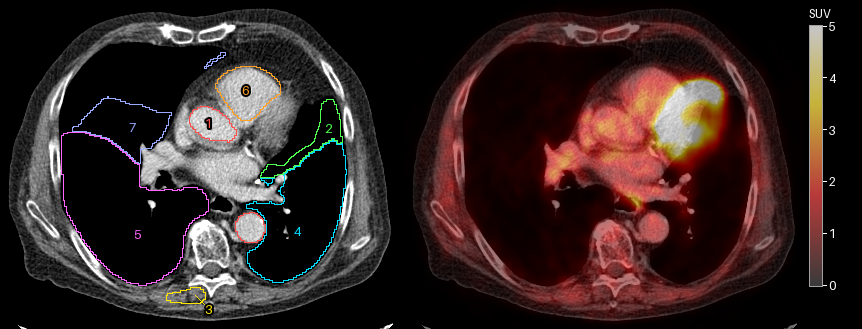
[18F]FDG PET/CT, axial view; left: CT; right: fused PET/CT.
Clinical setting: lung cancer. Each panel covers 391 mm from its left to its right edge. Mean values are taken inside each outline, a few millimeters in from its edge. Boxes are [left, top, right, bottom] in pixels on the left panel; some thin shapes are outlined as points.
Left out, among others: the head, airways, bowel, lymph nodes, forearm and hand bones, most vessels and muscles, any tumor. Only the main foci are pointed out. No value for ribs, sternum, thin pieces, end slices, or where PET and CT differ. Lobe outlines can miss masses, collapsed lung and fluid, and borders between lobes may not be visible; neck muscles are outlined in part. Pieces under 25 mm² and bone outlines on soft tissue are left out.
Chest.
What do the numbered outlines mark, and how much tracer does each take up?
1: aorta, mean SUV 1.9
2: upper lobe of the left lung, mean SUV 0.6
3: right paraspinal muscles, mean SUV 0.9
4: lower lobe of the left lung, mean SUV 0.3
5: lower lobe of the right lung, mean SUV 0.3
6: right ventricle, mean SUV 2.0
7: middle lobe of the right lung, mean SUV 0.4
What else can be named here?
Upper lobe of the right lung: [60, 44, 222, 134]; mean SUV 0.2
Heart muscle: [255, 95, 296, 138]; above the display maximum of SUV 5
Left atrium: [193, 150, 256, 188]; mean SUV 1.6
Right atrium: [173, 98, 189, 128]
Pulmonary artery: [153, 158, 171, 169]
Left paraspinal muscles: [217, 287, 262, 303]; mean SUV 1.0
Left scapula: [351, 236, 368, 249]
Right scapula: [27, 201, 58, 237]
Sternum: [169, 25, 226, 43]
Vertebrae (parts of two levels): [192, 223, 228, 268] and [189, 275, 236, 295] and [207, 301, 211, 306]; mean SUV 1.3
Right ribs: [50, 75, 71, 117] and [50, 143, 60, 185] and outline 72,230 99,263 100,271 112,285 101,279 87,265 73,242
Left ribs: [321, 61, 343, 97] and [344, 107, 353, 140] and [340, 181, 353, 234]
A focus of increased uptake lies in the chest, left of the midline, at [226, 197, 237, 207]; SUV up to 3.3 here.